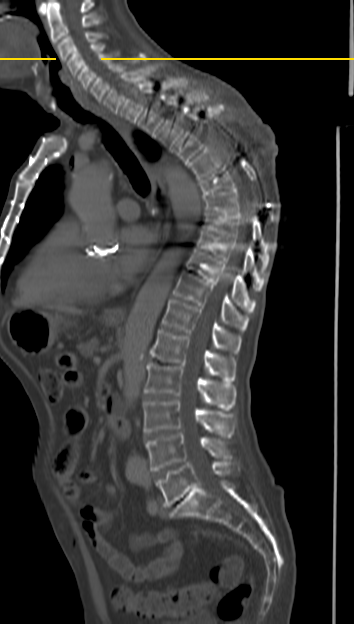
The yellow line on this side view shows where the following axial slice lies.
The slice is at C4.
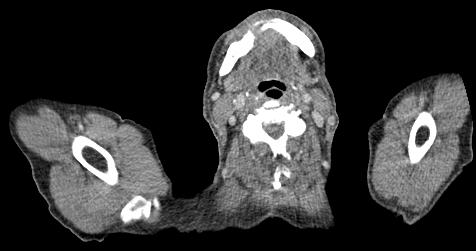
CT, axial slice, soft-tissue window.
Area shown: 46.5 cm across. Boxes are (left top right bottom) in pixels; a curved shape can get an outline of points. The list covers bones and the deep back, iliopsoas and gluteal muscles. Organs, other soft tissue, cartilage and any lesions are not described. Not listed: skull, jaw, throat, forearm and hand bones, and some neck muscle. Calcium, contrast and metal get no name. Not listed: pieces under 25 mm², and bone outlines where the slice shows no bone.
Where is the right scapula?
At (121 196 150 222).
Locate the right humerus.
At (72 136 119 186).
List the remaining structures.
Part of C3: (264 101 278 106)
Part of C6: (275 168 280 187) and (284 168 290 175)
C4: (244 104 304 138)
Left humerus: (408 112 435 163)
Part of C5: outline 259,130 275,141 286,133 284,151 289,155 289,158 280,152 275,157 270,144 262,140 264,136 261,135
Right clavicle: (153 199 158 207)